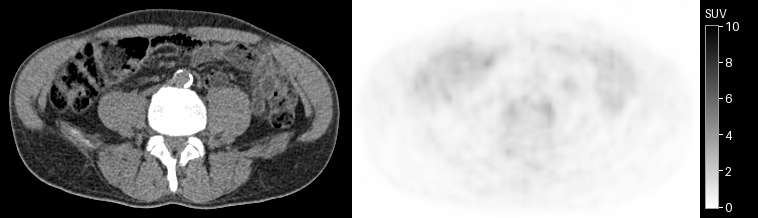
PET/CT with FDG, axial view; CT on the left, PET in inverted gray scale on the right.
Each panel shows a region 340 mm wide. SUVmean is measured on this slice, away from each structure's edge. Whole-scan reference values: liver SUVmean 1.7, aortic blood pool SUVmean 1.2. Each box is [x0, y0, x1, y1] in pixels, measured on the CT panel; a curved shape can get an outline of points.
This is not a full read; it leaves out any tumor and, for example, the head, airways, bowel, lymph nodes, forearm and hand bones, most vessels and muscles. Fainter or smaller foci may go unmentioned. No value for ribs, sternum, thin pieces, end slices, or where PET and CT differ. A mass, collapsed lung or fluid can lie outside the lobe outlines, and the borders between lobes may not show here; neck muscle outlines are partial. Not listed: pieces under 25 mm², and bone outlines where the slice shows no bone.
Lower abdomen, at the iliac crests.
The aorta is at [177, 71, 189, 83]. Left paraspinal muscles [183, 154, 248, 198]: mean SUV 0.6. The right paraspinal muscles are at [100, 150, 165, 197], mean SUV 0.6. The left psoas muscle is at [207, 88, 248, 136], mean SUV 0.7. Right psoas muscle, [98, 91, 145, 132], mean SUV 0.7. Right iliac bone at [63, 125, 91, 146]. Vertebrae (parts of two levels), [147, 88, 206, 135] and [146, 136, 162, 150] and [189, 137, 203, 155] and outline 158,144 162,144 168,157 176,161 174,162 174,175 176,176 174,189 170,187 167,178 169,170 166,165 152,153 153,148 and [180, 145, 199, 164], mean SUV 1.6.